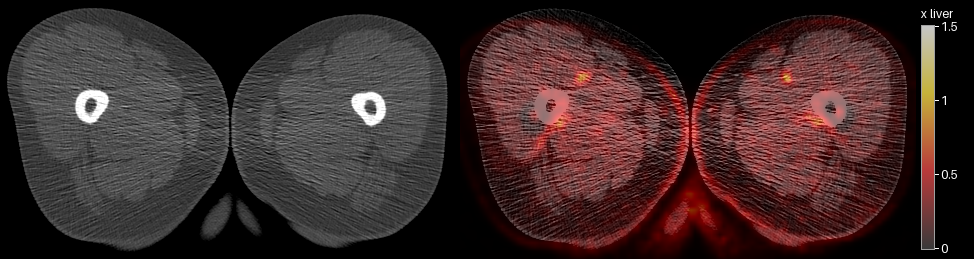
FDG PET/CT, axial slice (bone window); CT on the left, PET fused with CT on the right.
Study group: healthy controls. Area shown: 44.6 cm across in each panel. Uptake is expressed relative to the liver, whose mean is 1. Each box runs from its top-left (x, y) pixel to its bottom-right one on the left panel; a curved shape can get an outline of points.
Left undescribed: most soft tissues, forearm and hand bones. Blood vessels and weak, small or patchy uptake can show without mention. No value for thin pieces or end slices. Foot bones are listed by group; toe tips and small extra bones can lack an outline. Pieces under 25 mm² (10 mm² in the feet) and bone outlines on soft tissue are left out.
The slice passes through the thighs.
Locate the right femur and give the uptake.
At (74, 88) to (109, 124); about 0.3 x liver.
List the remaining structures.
Left femur: (350, 90) to (386, 126); about 0.2 x liver